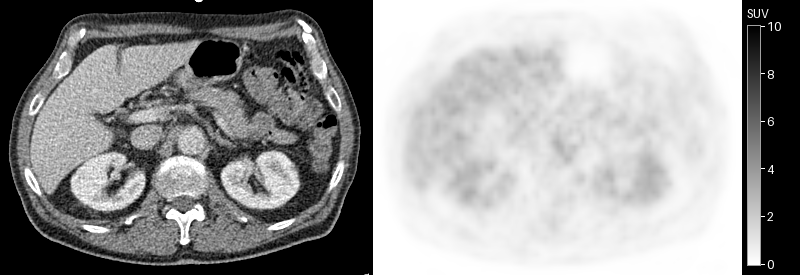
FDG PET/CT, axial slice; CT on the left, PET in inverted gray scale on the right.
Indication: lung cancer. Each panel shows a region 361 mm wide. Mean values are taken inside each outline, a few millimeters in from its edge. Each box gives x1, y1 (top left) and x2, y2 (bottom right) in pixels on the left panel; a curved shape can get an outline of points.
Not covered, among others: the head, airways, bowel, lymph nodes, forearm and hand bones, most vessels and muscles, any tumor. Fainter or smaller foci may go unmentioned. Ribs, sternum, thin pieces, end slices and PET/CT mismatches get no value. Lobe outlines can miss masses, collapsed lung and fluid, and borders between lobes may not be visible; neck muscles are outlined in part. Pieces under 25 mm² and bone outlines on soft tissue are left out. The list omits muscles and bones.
Abdomen.
Outlined structures:
Left adrenal: x1=216 y1=132 x2=235 y2=146
Left kidney: x1=220 y1=150 x2=298 y2=208; mean SUV 2.3, similar to the liver
Right kidney: x1=71 y1=152 x2=145 y2=211; mean SUV 2.2, similar to the liver
Liver: x1=31 y1=40 x2=199 y2=194; mean SUV 2.1
Pancreas: x1=189 y1=87 x2=250 y2=137; mean SUV 1.6, below the liver
Stomach with its contents: x1=177 y1=40 x2=244 y2=91; mean SUV 0.4, well below the liver
Aorta: x1=177 y1=127 x2=205 y2=154; mean SUV 2.1, similar to the liver
IVC: x1=131 y1=124 x2=161 y2=148; mean SUV 1.7, below the liver
Portal or splenic vein: x1=128 y1=107 x2=159 y2=123 and x1=216 y1=115 x2=232 y2=136; mean SUV 1.8, similar to the liver